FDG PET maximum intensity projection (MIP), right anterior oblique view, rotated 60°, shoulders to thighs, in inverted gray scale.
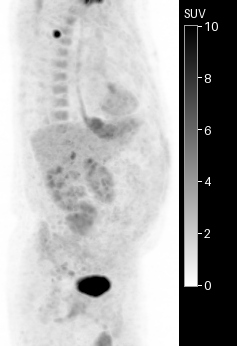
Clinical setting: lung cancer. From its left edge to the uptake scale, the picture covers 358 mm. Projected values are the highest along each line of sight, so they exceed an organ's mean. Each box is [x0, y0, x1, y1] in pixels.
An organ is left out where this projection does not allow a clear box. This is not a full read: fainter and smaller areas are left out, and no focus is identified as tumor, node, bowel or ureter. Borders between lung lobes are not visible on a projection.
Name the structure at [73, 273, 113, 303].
Urinary bladder, peak above SUV 10, the top of the scale.
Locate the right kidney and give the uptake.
At [40, 161, 84, 216]; peak SUV 5.5 in this picture.
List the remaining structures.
Left kidney: [77, 155, 118, 205]; peak SUV 6.0 in this picture
Stomach: [88, 110, 148, 166]; peak SUV 6.1 in this picture
Focal uptake in the right lung field, in or next to the right upper lobe, at [53, 30, 61, 38]: peak above SUV 10, the top of the scale. Focal uptake in the lower neck, near the midline, at [77, 0, 104, 7]: peak SUV 9.1 in this picture. Focal uptake in the region below the hip bones, right of the midline, at [97, 335, 112, 345]: peak SUV 5.2 in this picture. Focal uptake in the right arm or shoulder, at [36, 0, 43, 9]: peak SUV 3.4 in this picture.
Further increased uptake at [67, 212, 92, 229] and [79, 204, 95, 213] (highest among them: peak SUV 5.4 in this picture) lies outside the named organs, though on this projection it may overlap them. There is also increased uptake at [70, 151, 75, 160] on this projection (peak SUV 6.2 in this picture).